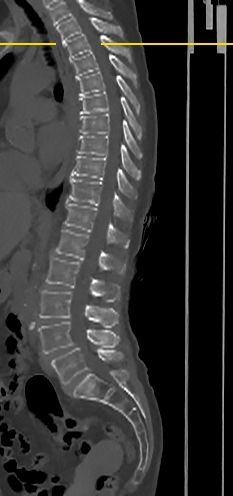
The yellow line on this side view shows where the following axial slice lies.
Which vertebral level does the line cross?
The line crosses the T4 vertebral body.
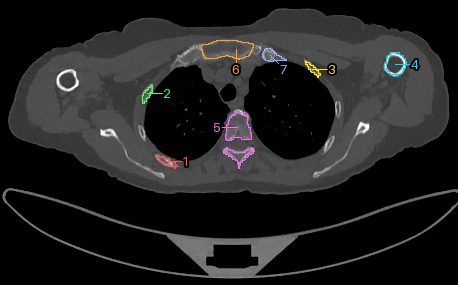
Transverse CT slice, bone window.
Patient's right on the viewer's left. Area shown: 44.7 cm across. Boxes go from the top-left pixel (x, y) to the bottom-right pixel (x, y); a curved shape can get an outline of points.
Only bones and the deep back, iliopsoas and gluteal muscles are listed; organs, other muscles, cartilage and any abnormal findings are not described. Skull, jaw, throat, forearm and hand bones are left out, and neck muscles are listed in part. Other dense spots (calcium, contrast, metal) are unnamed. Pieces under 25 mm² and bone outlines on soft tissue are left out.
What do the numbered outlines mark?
1: right 4th rib
2: right 2nd rib
3: left 2nd rib
4: left humerus
5: T4 vertebra
6: sternum
7: left 1st rib
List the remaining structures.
Left 3rd rib: (334, 102) to (340, 118)
Left 4th rib: (322, 136) to (333, 154)
Right 1st rib: (170, 45) to (200, 71)
Right 3rd rib: (139, 125) to (146, 141)
Right humerus: (56, 68) to (78, 91)
Left scapula: outline (360, 123) (368, 124) (368, 131) (353, 141) (345, 159) (325, 173) (315, 177) (315, 172) (330, 167) (344, 156)
Right scapula: outline (100, 129) (113, 129) (129, 158) (148, 169) (161, 172) (164, 177) (154, 176) (141, 166) (135, 165) (126, 157) (122, 146) (115, 139) (103, 137) (100, 134)
Left deep back muscles: (242, 155) to (269, 172)
Right deep back muscles: (207, 155) to (235, 174)